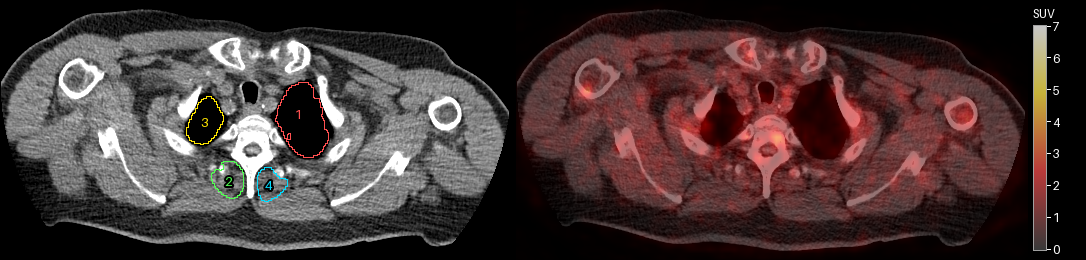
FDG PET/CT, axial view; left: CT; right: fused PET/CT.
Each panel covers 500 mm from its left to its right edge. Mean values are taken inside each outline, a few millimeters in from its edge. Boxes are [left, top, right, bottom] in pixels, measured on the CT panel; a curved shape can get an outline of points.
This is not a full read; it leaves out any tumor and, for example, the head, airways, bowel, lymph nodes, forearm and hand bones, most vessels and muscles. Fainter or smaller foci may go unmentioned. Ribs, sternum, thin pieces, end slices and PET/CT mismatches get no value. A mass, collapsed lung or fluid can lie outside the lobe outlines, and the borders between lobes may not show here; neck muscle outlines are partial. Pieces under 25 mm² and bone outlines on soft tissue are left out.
Lower neck and top of the chest.
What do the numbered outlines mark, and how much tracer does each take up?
1: left upper lobe, SUVmean 0.7
2: right deep back muscles, SUVmean 1.1
3: right upper lobe, SUVmean 0.7
4: left deep back muscles, SUVmean 1.1
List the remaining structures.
Right thyroid lobe: [247, 73, 255, 78]
Left clavicle: [283, 42, 310, 72]; SUVmean 1.4
Right clavicle: [207, 38, 244, 69]; SUVmean 1.8
Left humerus: [428, 96, 460, 130]; SUVmean 1.9
Right humerus: [59, 58, 103, 98]; SUVmean 1.2
Left scapula: outline 397,150 408,157 399,174 388,169 380,175 374,187 368,188 368,192 364,190 352,199 332,204 333,200 366,187; SUVmean 1.7
Right scapula: outline 110,124 121,152 127,151 122,155 133,176 139,175 151,192 164,197 163,201 145,194 143,189 135,189 132,179 123,172 123,162 116,153 105,156 99,131; SUVmean 1.7
Sternum: [270, 48, 281, 59] and [247, 51, 257, 58]
Vertebrae (parts of three levels): [238, 116, 270, 129] and outline 241,132 265,133 268,149 272,155 274,153 254,173 251,198 247,196 246,172 231,155 and [274, 169, 282, 177]; SUVmean 1.9
Right ribs: [178, 88, 199, 118] and [220, 125, 237, 139] and [166, 132, 194, 154]
Left ribs: outline 320,76 325,78 325,95 331,106 342,116 342,123 339,126 334,126 324,111 318,83 and [270, 129, 283, 144] and [326, 139, 348, 161]